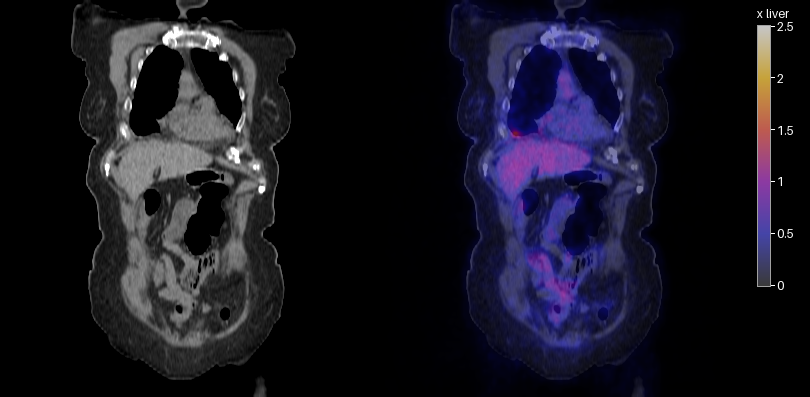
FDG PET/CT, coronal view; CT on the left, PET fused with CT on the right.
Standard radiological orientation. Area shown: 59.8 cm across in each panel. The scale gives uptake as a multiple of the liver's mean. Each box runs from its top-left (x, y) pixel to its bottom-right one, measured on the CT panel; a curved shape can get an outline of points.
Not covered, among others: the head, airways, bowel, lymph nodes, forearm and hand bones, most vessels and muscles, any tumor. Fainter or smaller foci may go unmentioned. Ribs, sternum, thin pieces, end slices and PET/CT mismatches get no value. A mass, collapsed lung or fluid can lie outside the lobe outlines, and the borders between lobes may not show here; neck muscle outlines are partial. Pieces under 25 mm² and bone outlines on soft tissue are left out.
The plane lies in the front part of the trunk.
Gallbladder at (138, 200) to (142, 205). Liver, (115, 141) to (211, 202), mean uptake on this slice 0.8 times the whole liver's mean. Right middle lobe (130, 106) to (158, 133): mean uptake 0.4 times the liver's away from the focus. Left upper lobe, (191, 50) to (241, 124), mean uptake 0.2 times the liver's. Right upper lobe, (135, 47) to (181, 118), mean uptake 0.2 times the liver's. Stomach, (176, 169) to (217, 187), mean uptake 0.3 times the liver's. The right atrium is at (170, 103) to (185, 127), mean uptake 0.5 times the liver's. Right ventricle (181, 97) to (224, 140): mean uptake 0.6 times the liver's. Aorta at (179, 69) to (195, 99). Right clavicle: (173, 28) to (178, 33). The sternum is at (174, 31) to (208, 46). The right ribs are at (146, 47) to (152, 55) and (138, 59) to (142, 68) and (131, 78) to (135, 90) and (124, 100) to (131, 108). The left ribs are at (222, 53) to (227, 62) and (233, 72) to (236, 80) and (239, 91) to (243, 99) and (238, 116) to (244, 127).
A focus of increased uptake lies at the edge of the right middle lobe, at (136, 131) to (138, 133); peak uptake 1.3 times the liver's mean.